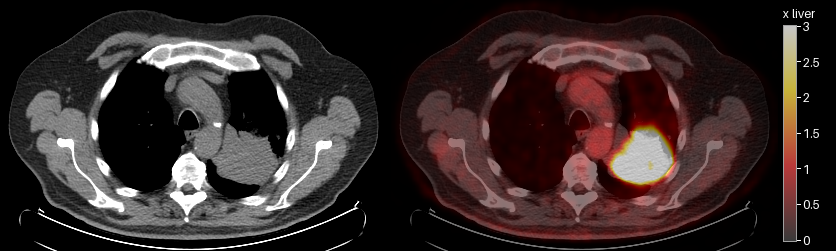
PET/CT with FDG, transverse slice; CT on the left, PET fused with CT on the right.
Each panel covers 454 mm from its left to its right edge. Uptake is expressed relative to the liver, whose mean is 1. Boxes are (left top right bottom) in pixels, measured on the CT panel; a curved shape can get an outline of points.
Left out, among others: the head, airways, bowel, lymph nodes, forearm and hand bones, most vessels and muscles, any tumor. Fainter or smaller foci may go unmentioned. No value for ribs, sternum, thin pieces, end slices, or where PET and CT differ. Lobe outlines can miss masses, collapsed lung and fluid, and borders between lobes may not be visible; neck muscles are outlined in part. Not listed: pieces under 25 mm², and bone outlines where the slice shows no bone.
Thoracic level.
On this slice:
Left lower lobe: outline 209,161 219,178 243,189 246,195 230,196 213,186 208,174
Left upper lobe: (229 73 282 132) and (279 131 284 143); mean uptake 0.3 times the liver's
Right upper lobe: (99 63 184 190); mean uptake 0.2 times the liver's
Aorta: (179 78 222 158); mean uptake 0.8 times the liver's
Left deep back muscles: (192 202 222 220); mean uptake 0.4 times the liver's
Right deep back muscles: (151 199 181 219); mean uptake 0.3 times the liver's
Left scapula: outline 321,140 330,141 331,144 318,152 312,168 290,189 287,194 288,205 267,209 268,206 276,203 313,164 316,144
Right scapula: outline 59,138 73,141 74,159 79,169 102,192 120,201 122,210 112,206 97,206 90,202 95,197 95,190 76,168 71,150 58,144; mean uptake 0.3 times the liver's
Sternum: (168 41 229 66)
Vertebrae (parts of two levels): (175 153 202 169) and (177 169 201 189) and (170 191 206 214); mean uptake 0.4 times the liver's
Right ribs: (138 51 151 62) and (100 73 116 99) and (92 121 97 140) and (97 159 109 175) and (117 188 137 196)
Left ribs: (248 55 259 69) and (277 85 287 109) and (287 130 293 149) and (275 162 287 182) and (241 196 264 205)
Increased uptake in the chest, left of the midline, next to the left lower lobe and a left rib covers (218 125 283 185) (peak above 3 times the liver's mean, the top of the scale).